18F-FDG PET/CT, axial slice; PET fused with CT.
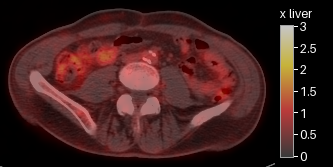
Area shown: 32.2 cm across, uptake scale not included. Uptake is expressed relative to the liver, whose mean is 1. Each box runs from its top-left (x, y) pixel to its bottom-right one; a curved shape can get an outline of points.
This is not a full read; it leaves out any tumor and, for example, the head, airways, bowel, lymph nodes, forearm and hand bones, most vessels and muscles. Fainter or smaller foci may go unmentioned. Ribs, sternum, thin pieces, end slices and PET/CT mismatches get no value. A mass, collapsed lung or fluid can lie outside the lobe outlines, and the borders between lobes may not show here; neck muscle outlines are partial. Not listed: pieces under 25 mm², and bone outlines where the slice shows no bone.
Level of the iliac crests.
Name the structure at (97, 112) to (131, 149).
Right deep back muscles, mean uptake 0.3 times the liver's.
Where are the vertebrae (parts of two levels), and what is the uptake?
At (119, 63) to (158, 89) and (116, 95) to (130, 113) and (148, 97) to (160, 112) and (120, 99) to (132, 114) and (141, 102) to (154, 114); mean uptake 0.8 times the liver's.
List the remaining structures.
Left deep back muscles: (142, 117) to (183, 151); mean uptake 0.3 times the liver's
Left common iliac artery: (152, 57) to (156, 62)
Left psoas: (161, 68) to (189, 105); mean uptake 0.3 times the liver's
Left ilium: outline (227, 101) (230, 101) (229, 105) (219, 114) (198, 125) (191, 126) (190, 123) (196, 115)
Right psoas: (75, 67) to (115, 101); mean uptake 0.3 times the liver's
Right gluteus medius: outline (46, 97) (56, 101) (67, 109) (75, 118) (76, 123) (71, 122) (47, 103)
Right common iliac artery: (143, 53) to (147, 58)
Right ilium: outline (33, 71) (38, 72) (57, 91) (88, 113) (95, 125) (93, 133) (87, 132) (65, 106) (33, 86) (30, 81); mean uptake 0.7 times the liver's